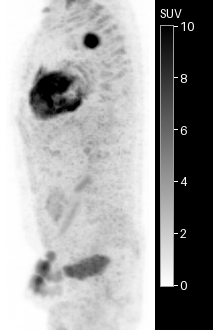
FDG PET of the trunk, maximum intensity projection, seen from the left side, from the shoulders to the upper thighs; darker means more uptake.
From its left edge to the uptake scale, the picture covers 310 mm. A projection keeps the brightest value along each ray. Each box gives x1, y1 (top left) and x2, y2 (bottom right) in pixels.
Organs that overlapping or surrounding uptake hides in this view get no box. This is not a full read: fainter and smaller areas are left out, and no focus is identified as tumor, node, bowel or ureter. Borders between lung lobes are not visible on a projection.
Organs that stand out:
Heart: x1=25 y1=58 x2=95 y2=123; peak above the display maximum of SUV 10
Bladder: x1=55 y1=251 x2=112 y2=285; SUV up to 7.0 here
Kidney region: x1=68 y1=142 x2=109 y2=197; SUV up to 4.1 here
A focus of increased uptake lies at the level of the chest, at x1=78 y1=30 x2=104 y2=53; peak above the display maximum of SUV 10. An area of increased uptake lies at the level of the pelvis, covering x1=36 y1=251 x2=55 y2=281; SUV up to 8.2 here. A focus of increased uptake lies at the level of the pelvis, at x1=32 y1=274 x2=45 y2=293; SUV up to 7.7 here. An area of increased uptake lies at the level of the lower neck or upper chest, covering x1=72 y1=2 x2=105 y2=22; SUV up to 4.5 here. There is a focus of increased uptake at the level of the chest (SUV up to 4.3 here), at x1=109 y1=46 x2=126 y2=57. There is a focus of increased uptake at the level of the lower neck or upper chest (SUV up to 3.9 here), at x1=42 y1=7 x2=51 y2=12.